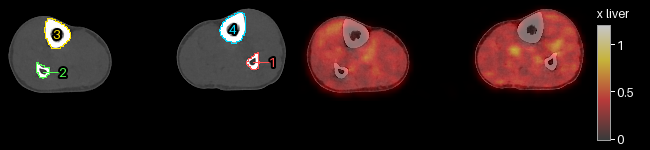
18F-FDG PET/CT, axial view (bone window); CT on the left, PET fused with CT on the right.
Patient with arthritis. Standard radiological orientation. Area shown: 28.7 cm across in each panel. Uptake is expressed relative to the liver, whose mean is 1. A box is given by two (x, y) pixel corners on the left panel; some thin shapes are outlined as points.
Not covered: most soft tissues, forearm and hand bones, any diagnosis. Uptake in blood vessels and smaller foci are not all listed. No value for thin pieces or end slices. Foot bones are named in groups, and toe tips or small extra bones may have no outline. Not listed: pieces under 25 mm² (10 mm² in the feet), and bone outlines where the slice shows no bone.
The slice passes through the lower legs.
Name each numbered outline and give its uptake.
1: left fibula
2: right fibula
3: right tibia, about 0.1 x liver
4: left tibia, about 0.1 x liver